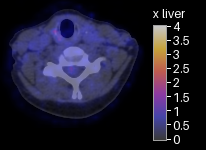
FDG PET/CT, transverse slice; PET fused with CT.
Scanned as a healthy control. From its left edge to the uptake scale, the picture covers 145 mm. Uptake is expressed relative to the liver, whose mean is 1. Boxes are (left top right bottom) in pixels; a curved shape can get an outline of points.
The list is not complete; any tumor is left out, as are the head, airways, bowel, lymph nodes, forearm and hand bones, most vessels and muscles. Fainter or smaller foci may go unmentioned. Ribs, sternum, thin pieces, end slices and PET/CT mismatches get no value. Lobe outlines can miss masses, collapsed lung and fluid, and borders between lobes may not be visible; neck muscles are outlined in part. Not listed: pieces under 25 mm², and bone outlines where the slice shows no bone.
The slice passes through the middle of the neck.
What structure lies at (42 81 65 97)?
Right deep back muscles (part).
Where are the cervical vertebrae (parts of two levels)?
At (63 47 82 55) and outline 83,53 87,55 88,62 99,58 104,60 99,61 98,71 89,72 79,81 76,94 79,92 81,97 74,98 72,84 61,75 45,74 43,70 48,62 59,65 62,56 72,64 60,64 62,72 69,78 78,78 86,69 84,64 76,64 82,60.
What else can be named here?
Left deep back muscles (part): (83 81 98 95)